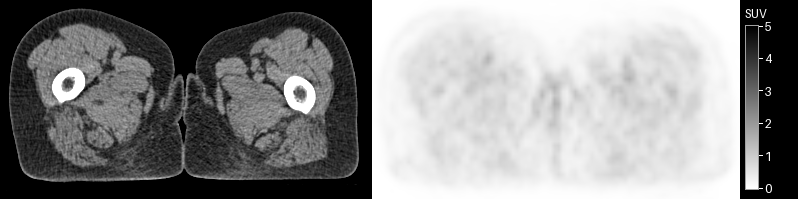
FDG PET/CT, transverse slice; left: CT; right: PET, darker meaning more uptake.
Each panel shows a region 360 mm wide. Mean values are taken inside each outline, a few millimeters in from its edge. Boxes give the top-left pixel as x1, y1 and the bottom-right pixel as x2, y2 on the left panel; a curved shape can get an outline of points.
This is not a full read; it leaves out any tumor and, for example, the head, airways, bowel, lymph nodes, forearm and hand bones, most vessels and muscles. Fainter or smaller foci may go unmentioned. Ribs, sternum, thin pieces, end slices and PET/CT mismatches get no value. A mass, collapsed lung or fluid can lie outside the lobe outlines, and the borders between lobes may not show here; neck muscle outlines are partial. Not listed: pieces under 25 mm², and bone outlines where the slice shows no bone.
Level of the upper thighs, below the pelvic bones.
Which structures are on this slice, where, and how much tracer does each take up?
Left gluteus maximus x1=269 y1=124 x2=323 y2=163: SUVmean about 0.6. Right gluteus maximus x1=52 y1=116 x2=100 y2=163: SUVmean about 0.6. The left femur is at x1=284 y1=75 x2=315 y2=113, SUVmean about 0.9. The right femur is at x1=52 y1=67 x2=84 y2=102, SUVmean about 0.7.